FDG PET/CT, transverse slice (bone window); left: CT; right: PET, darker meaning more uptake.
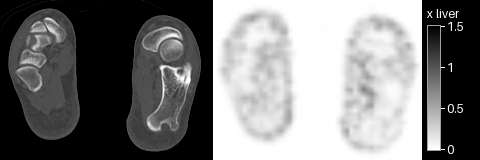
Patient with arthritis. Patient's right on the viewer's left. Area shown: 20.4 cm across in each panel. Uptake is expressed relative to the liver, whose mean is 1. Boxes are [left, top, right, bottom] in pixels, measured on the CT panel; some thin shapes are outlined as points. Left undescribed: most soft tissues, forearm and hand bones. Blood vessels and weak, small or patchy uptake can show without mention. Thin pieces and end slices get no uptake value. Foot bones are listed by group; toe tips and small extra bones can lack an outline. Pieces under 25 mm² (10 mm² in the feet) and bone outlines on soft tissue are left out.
Ankle or foot level.
Left tarsal bones [143, 26, 193, 131]: mean uptake 0.1 times the liver's. Right tarsal bones [17, 17, 65, 91]: mean uptake 0.1 times the liver's.